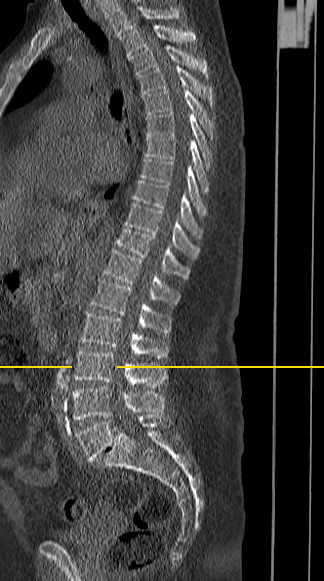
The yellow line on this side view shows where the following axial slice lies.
The slice is at L3.
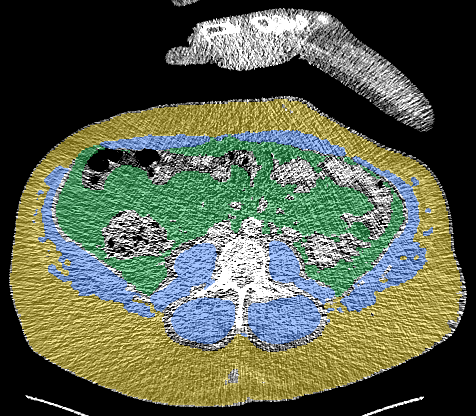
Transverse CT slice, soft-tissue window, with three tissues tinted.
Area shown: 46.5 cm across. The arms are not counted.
Cross-sectional areas at the third lumbar vertebra:
Green: visceral fat, 210 cm²
Blue: skeletal muscle, 180 cm²
Yellow: subcutaneous fat, 446 cm²